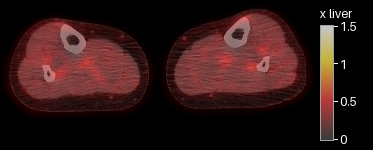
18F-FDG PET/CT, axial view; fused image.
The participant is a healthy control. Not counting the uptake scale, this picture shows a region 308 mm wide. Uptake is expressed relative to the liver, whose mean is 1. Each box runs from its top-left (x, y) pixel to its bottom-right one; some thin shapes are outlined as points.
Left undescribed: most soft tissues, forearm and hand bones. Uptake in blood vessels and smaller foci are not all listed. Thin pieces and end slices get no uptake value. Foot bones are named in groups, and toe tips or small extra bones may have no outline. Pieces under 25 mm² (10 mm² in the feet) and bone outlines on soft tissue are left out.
The slice passes through the lower legs.
[{"structure": "left fibula", "location": "(257, 56) to (269, 72)"}, {"structure": "right fibula", "location": "(43, 65) to (55, 81)"}, {"structure": "left tibia", "location": "(224, 17) to (249, 47)", "uptake": "mean uptake 0.1 times the liver's"}, {"structure": "right tibia", "location": "(60, 24) to (85, 54)", "uptake": "mean uptake 0.1 times the liver's"}]